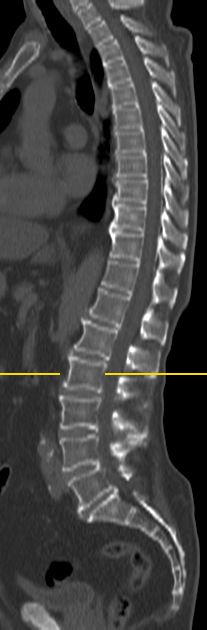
The yellow line on this side view shows where the following axial slice lies.
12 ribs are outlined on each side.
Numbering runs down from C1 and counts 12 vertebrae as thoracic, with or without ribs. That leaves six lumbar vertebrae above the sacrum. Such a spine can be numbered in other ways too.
The line crosses the L3 vertebral body.
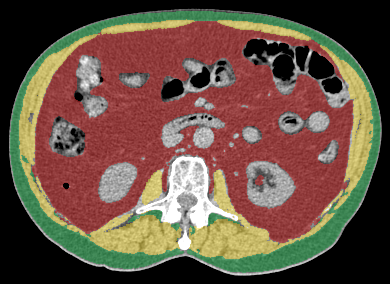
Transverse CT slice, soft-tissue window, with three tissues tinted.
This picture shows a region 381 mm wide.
Tissue areas on this L3 slice:
Yellow: skeletal muscle, 124 cm²
Red: visceral fat, 354 cm²
Green: subcutaneous fat, 106 cm²